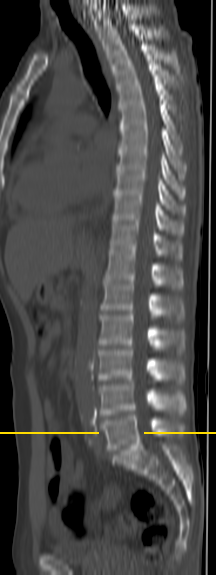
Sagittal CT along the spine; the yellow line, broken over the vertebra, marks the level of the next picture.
Level: L5.
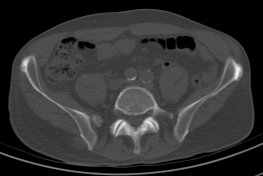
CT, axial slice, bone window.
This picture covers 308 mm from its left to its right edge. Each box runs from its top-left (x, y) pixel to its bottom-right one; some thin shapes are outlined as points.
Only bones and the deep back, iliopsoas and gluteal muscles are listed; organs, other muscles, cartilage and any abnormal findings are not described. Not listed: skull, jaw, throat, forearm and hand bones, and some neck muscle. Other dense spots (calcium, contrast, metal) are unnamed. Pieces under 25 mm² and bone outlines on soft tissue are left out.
The L5 vertebra is at (115, 87) to (166, 114) and outline (145, 120) (153, 125) (155, 131) (145, 132) (139, 137) (140, 149) (135, 153) (134, 141) (129, 135) (115, 134) (124, 122) (136, 130). Left ilium at outline (230, 58) (240, 65) (240, 77) (206, 100) (194, 112) (186, 134) (179, 141) (174, 133) (179, 112) (217, 87) (226, 61). Right ilium: outline (30, 55) (34, 56) (37, 78) (46, 93) (59, 103) (88, 116) (89, 125) (96, 136) (91, 149) (81, 136) (74, 119) (38, 92) (21, 70) (21, 62). Sacrum: (92, 116) to (100, 125). The left deep back muscles are at (142, 133) to (174, 156). The right deep back muscles are at (97, 134) to (131, 158). The right gluteus maximus is at (74, 140) to (80, 145). Left gluteus medius at outline (230, 85) (233, 90) (225, 103) (203, 124) (192, 127) (198, 110). Right gluteus medius at outline (24, 85) (70, 118) (77, 132) (74, 134) (67, 131) (37, 113) (25, 97). Left psoas at (159, 67) to (186, 99). The left iliacus is at (184, 84) to (215, 104). The right psoas is at (76, 74) to (106, 102). Right iliacus at outline (46, 89) (69, 96) (78, 104) (79, 108) (62, 103) (53, 98) (47, 93).